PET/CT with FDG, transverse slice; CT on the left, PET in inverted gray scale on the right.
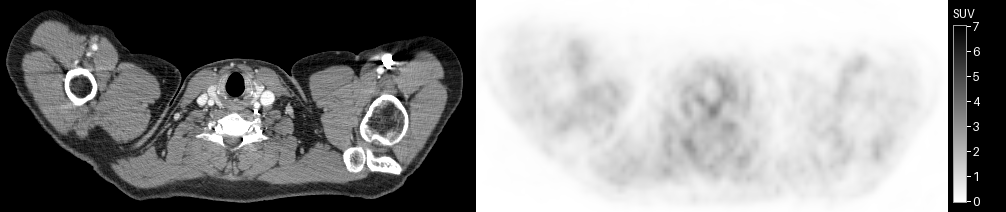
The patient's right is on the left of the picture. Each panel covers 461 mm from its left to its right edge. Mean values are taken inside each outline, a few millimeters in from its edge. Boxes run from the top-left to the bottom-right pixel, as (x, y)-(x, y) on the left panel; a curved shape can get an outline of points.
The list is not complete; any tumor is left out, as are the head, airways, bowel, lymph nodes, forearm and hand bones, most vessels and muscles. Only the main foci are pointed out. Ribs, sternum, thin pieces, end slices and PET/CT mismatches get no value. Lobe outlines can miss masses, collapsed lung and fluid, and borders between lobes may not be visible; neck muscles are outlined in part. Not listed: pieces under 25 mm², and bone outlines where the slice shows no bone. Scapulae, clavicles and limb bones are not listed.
Lower neck.
Outlined structures:
- Left paraspinal muscles (part): (238, 147)-(271, 174); mean SUV 1.6
- Right paraspinal muscles (part): (189, 145)-(223, 171); mean SUV 1.7
- Cervical vertebrae (parts of two levels): (217, 115)-(260, 134) and (215, 125)-(220, 132) and (243, 127)-(265, 143) and (198, 133)-(222, 143)
There is a focus of increased uptake in the lower neck, near the midline, next to the spine (SUV up to 3.5 here), at (232, 103)-(243, 115).